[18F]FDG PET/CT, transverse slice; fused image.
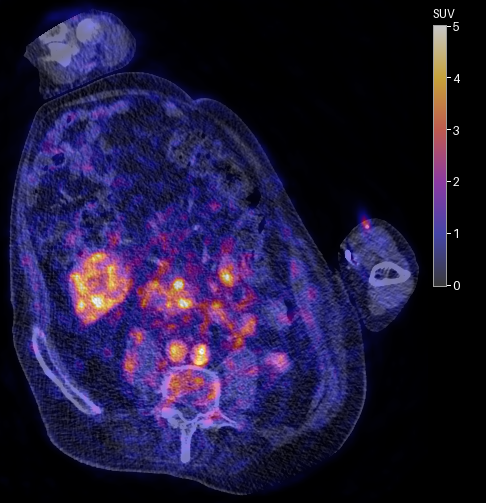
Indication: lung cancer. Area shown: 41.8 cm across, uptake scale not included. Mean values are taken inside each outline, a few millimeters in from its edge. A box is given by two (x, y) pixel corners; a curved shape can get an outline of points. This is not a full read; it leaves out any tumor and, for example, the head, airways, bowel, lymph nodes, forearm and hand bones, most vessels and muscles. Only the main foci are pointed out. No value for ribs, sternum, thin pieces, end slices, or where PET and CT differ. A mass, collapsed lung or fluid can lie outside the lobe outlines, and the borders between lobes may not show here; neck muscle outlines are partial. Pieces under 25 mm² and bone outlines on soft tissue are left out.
Lower abdomen, at the iliac crests.
Left kidney: (263, 352)-(288, 371). The liver is at (71, 252)-(128, 322), mean SUV 3.2. Aorta (191, 343)-(210, 362): mean SUV 3.9. IVC, (165, 339)-(187, 361), mean SUV 3.5. Left paraspinal muscles (194, 432)-(255, 475): mean SUV 0.6. Right paraspinal muscles, (112, 422)-(179, 461), mean SUV 0.7. Left psoas muscle, (223, 349)-(256, 413), mean SUV 1.3. The right psoas muscle is at (125, 332)-(159, 393), mean SUV 1.5. Right pelvic bone outline (35, 323) (44, 332) (51, 356) (65, 378) (101, 408) (101, 413) (88, 415) (80, 410) (46, 375) (32, 348) (32, 326): mean SUV 0.9. The left humerus is at (369, 261)-(409, 286), mean SUV 0.6. Right humerus (43, 36)-(74, 65): mean SUV 0.4. Vertebra, outline (186, 365) (208, 369) (218, 377) (218, 408) (223, 416) (238, 423) (239, 427) (222, 425) (216, 430) (211, 425) (197, 425) (188, 442) (188, 459) (182, 461) (180, 428) (152, 411) (175, 408) (186, 420) (209, 411) (208, 405) (174, 401) (165, 398) (160, 391) (163, 374) (174, 366), mean SUV 2.0.